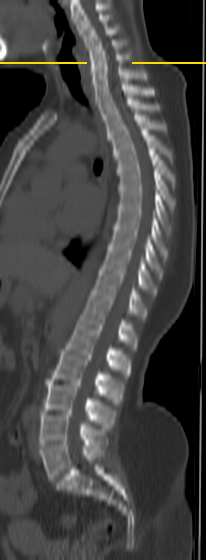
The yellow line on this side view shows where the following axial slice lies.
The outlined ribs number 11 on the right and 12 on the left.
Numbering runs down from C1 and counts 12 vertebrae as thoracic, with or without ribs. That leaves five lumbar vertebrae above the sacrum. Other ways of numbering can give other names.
Level: C6.
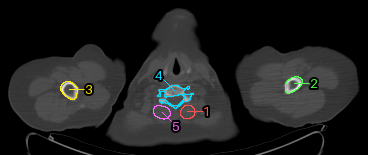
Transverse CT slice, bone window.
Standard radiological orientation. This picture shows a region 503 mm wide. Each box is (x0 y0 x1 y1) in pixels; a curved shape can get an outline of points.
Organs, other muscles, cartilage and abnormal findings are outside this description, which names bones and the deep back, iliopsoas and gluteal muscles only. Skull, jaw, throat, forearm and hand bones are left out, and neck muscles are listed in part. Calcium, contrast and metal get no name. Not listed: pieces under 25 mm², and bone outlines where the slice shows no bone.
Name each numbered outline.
1: left deep back muscles (part)
2: left humerus
3: right humerus
4: C6 vertebra
5: right deep back muscles (part)